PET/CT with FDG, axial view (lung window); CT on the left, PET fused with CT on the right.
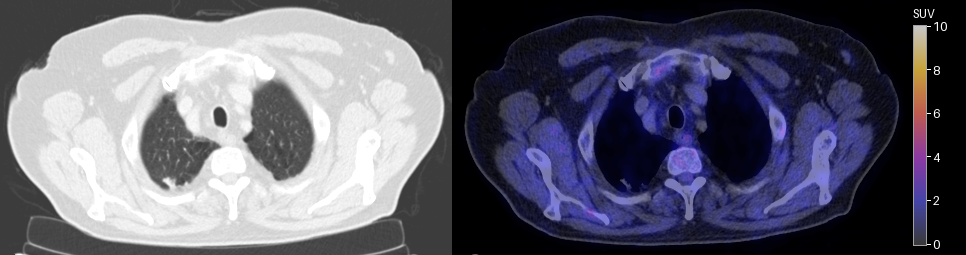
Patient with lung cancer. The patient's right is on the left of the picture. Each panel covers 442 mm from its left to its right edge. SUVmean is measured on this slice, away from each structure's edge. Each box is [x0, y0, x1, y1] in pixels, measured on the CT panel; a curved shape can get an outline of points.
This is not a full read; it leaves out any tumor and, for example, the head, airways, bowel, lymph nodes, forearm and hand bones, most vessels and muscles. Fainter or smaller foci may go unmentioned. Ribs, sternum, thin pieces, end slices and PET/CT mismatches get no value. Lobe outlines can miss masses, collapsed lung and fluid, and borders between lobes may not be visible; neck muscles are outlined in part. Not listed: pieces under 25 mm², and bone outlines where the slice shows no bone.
Lower neck and top of the chest.
Anatomy and uptake:
Left upper lobe: [244, 80, 313, 179]; SUVmean 0.4
Right upper lobe: [140, 94, 217, 189]; SUVmean 0.5
Left deep back muscles: [240, 191, 270, 215]; SUVmean 1.0
Right deep back muscles: [194, 193, 226, 218]; SUVmean 1.2
Left scapula: outline 369,130 380,137 380,144 372,156 374,199 365,204 363,187 355,183 330,201 318,204 350,177 358,138; SUVmean 1.5
Right scapula: outline 74,148 82,148 92,156 96,182 107,194 135,207 137,212 149,214 152,221 149,223 123,204 112,201 104,204 102,219 90,216 88,211 94,195 84,169 71,156; SUVmean 1.6
Sternum: [192, 48, 246, 72]
Vertebra: [212, 148, 245, 173] and outline 244,179 248,179 248,182 237,194 236,216 231,218 229,216 231,203 226,194 209,183 220,182 231,186 236,185 238,180; SUVmean 2.1
Right ribs: [163, 69, 177, 90] and [123, 122, 137, 162] and [151, 193, 191, 203]
Left ribs: [255, 57, 274, 79] and [314, 108, 328, 141] and [287, 182, 307, 190]